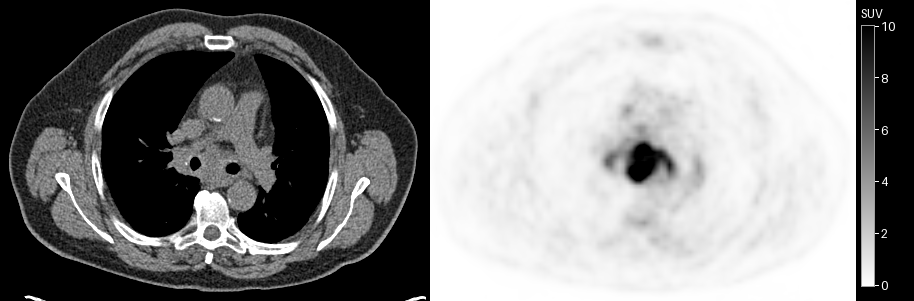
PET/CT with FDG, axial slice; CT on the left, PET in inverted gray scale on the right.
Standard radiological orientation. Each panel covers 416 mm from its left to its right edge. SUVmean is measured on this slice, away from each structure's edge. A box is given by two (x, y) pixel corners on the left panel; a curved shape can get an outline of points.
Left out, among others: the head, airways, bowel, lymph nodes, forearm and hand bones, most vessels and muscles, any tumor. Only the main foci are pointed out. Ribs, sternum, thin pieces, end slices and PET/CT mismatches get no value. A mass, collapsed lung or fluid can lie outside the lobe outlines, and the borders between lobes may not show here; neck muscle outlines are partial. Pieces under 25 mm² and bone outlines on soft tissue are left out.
The slice passes through the chest.
Lower lobe of the left lung (239, 189)-(308, 242): mean SUV 0.8. Lower lobe of the right lung (126, 177)-(198, 236): mean SUV 0.7. The upper lobe of the left lung is at (255, 56)-(328, 215), mean SUV 0.5. The upper lobe of the right lung is at (102, 52)-(233, 216), mean SUV 0.5. Aorta, (200, 85)-(233, 121) and (226, 179)-(256, 212), mean SUV 1.6. Pulmonary artery outline (245, 93) (258, 94) (259, 97) (251, 122) (251, 139) (270, 168) (271, 176) (267, 182) (259, 182) (251, 175) (230, 139) (208, 141): mean SUV 1.8. Left paraspinal muscles (215, 248)-(254, 267): mean SUV 0.7. Right paraspinal muscles, (162, 245)-(204, 264), mean SUV 0.7. The left scapula is at outline (363, 177) (369, 182) (355, 197) (345, 223) (328, 243) (318, 249) (320, 243) (327, 239) (344, 220) (350, 208) (352, 192) (357, 182). Right scapula: outline (58, 173) (67, 174) (70, 189) (78, 207) (88, 220) (112, 239) (112, 242) (105, 239) (84, 219) (70, 195) (57, 181) (56, 174). The sternum is at (204, 35)-(233, 49). Vertebrae (parts of two levels), (175, 193)-(245, 252) and (206, 253)-(211, 262), mean SUV 2.0. Right ribs: (95, 91)-(111, 128) and (92, 156)-(102, 198) and outline (115, 220) (140, 236) (161, 239) (162, 244) (140, 244) (131, 241) (118, 230) and (168, 234)-(180, 241). Left ribs at outline (311, 79) (315, 80) (327, 97) (335, 116) (336, 127) (332, 128) (329, 124) (322, 100) and (317, 173)-(336, 222) and outline (232, 220) (242, 234) (255, 242) (268, 245) (296, 244) (287, 252) (253, 253) (230, 231).
An area of increased uptake lies in the chest, near the midline, next to the pulmonary artery and the upper lobe of the right lung, covering (173, 136)-(246, 184); peak above the display maximum of SUV 10. There is a focus of increased uptake in the chest, near the midline, next to the pulmonary artery and the aorta (SUV up to 4.4 here), at (206, 125)-(213, 134).